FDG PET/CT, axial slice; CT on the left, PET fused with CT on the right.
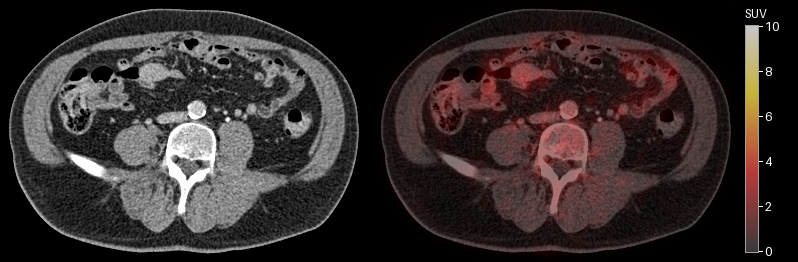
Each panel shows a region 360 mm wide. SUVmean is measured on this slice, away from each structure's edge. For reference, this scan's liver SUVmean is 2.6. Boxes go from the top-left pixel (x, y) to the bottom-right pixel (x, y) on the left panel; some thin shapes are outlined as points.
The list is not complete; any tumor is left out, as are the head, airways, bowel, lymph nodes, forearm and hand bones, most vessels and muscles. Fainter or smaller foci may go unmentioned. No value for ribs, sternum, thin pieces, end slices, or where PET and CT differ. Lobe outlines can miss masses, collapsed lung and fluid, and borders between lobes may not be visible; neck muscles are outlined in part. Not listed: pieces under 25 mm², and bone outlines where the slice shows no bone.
Lower abdomen, at the iliac crests.
Outlined structures:
- Aorta: (187, 100) to (204, 117); SUVmean 1.9, below the liver
- Inferior vena cava: (159, 112) to (183, 122)
- Left deep back muscles: (188, 181) to (251, 230); SUVmean 0.8
- Right deep back muscles: (122, 175) to (177, 226); SUVmean 0.6
- Left psoas: (219, 121) to (251, 169); SUVmean 0.9
- Right psoas: (116, 124) to (157, 163); SUVmean 0.8
- Right ilium: outline (67, 152) (103, 167) (106, 170) (104, 177) (88, 173) (86, 169) (73, 162) (67, 156)
- Vertebra: (164, 123) to (215, 213); SUVmean 1.8